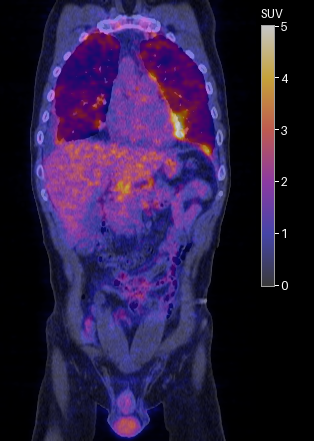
PET/CT with FDG, coronal reformat; fused image.
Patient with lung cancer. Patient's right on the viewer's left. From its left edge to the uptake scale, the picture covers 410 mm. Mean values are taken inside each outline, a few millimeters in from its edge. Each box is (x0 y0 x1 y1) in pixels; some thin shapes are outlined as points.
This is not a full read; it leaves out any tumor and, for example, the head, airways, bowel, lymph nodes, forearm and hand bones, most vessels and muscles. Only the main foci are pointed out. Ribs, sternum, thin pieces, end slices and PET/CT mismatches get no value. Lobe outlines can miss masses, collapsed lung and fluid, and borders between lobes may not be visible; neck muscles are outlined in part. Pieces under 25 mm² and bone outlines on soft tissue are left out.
The plane lies in the front part of the trunk.
Outlined structures:
- Gallbladder: (78 203 101 250); SUVmean about 1.3
- Liver: (43 139 175 247); SUVmean about 2.2
- Right upper lobe: (60 45 117 82); SUVmean about 1.4
- Pancreas: (109 180 173 232); SUVmean about 1.8
- Stomach: (163 156 182 177); SUVmean about 2.2
- Myocardium: (141 99 179 145); SUVmean about 1.8
- Right atrium: (106 81 126 136); SUVmean about 1.5
- Left ventricle: (151 107 174 142); SUVmean about 1.7
- Right ventricle: (121 84 157 143); SUVmean about 1.8
- Aorta: (118 58 135 91); SUVmean about 1.6
- Pulmonary artery: (139 75 157 87); SUVmean about 1.7
- Sternum: (109 15 148 31)
- Right ribs: (98 23 101 31) and (79 34 87 42) and (64 53 70 59) and (53 68 59 76) and (48 92 53 100) and (43 113 47 121) and (37 131 42 143) and (37 165 42 177) and (41 190 45 200)
- Left ribs: (156 23 158 31) and (166 34 173 42) and (185 51 192 59) and (198 66 206 72) and (205 83 211 95) and (211 107 216 117) and (216 131 221 145) and (218 165 224 179)
There is a focus of increased uptake in the left lung field (peak SUV 3.2 in this picture), at (150 71 154 74).
There is increased uptake at (205 148 209 151) (peak SUV 4.4 in this picture).